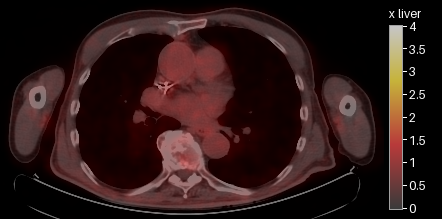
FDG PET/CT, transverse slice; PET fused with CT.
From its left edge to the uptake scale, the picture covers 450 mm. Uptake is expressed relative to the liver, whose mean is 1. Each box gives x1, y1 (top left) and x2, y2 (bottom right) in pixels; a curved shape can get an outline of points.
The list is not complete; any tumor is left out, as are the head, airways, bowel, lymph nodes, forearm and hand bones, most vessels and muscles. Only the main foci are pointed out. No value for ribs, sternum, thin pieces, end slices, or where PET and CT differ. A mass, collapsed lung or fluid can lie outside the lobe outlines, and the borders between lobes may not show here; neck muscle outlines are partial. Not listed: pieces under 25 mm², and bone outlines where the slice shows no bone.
Chest.
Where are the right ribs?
At x1=108 y1=29 x2=130 y2=44 and x1=79 y1=70 x2=89 y2=84 and x1=71 y1=101 x2=78 y2=115 and x1=71 y1=130 x2=78 y2=146 and x1=81 y1=162 x2=96 y2=183 and outline 163,165 169,170 166,179 147,190 132,194 133,191 157,180 163,173.
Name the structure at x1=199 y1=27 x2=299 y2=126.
Upper lobe of the left lung, about 0.2 x liver.
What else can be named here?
Lower lobe of the left lung: x1=209 y1=117 x2=299 y2=186; about 0.3 x liver
Vertebrae (parts of two levels): x1=166 y1=137 x2=200 y2=157 and x1=164 y1=153 x2=187 y2=169 and x1=189 y1=174 x2=199 y2=180 and x1=170 y1=175 x2=178 y2=180 and x1=169 y1=179 x2=199 y2=191
Aorta: x1=159 y1=44 x2=193 y2=81 and x1=203 y1=132 x2=229 y2=158; about 0.8 x liver
Middle lobe of the right lung: x1=77 y1=76 x2=153 y2=127; about 0.2 x liver
Pulmonary artery: x1=195 y1=48 x2=222 y2=80; about 0.7 x liver
Upper lobe of the right lung: x1=88 y1=35 x2=171 y2=81; about 0.2 x liver
Left humerus: x1=340 y1=95 x2=355 y2=115; about 0.2 x liver
Right paraspinal muscles: x1=152 y1=185 x2=180 y2=198; about 0.4 x liver
Right humerus: x1=30 y1=86 x2=45 y2=108; about 0.2 x liver
Left paraspinal muscles: x1=190 y1=186 x2=220 y2=199; about 0.4 x liver
Left ribs: x1=269 y1=38 x2=285 y2=53 and x1=295 y1=76 x2=303 y2=90 and x1=300 y1=107 x2=307 y2=120 and x1=296 y1=137 x2=304 y2=151 and outline 202,163 209,176 250,193 240,194 219,190 199,173 and x1=275 y1=166 x2=291 y2=183
Sternum: x1=176 y1=19 x2=206 y2=31
Lower lobe of the right lung: x1=77 y1=115 x2=179 y2=187; about 0.3 x liver
Left atrium: x1=174 y1=96 x2=211 y2=123; about 0.8 x liver